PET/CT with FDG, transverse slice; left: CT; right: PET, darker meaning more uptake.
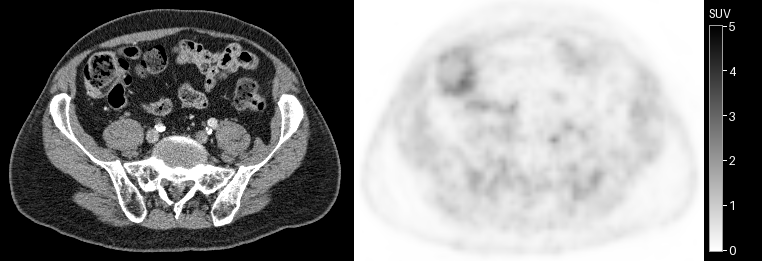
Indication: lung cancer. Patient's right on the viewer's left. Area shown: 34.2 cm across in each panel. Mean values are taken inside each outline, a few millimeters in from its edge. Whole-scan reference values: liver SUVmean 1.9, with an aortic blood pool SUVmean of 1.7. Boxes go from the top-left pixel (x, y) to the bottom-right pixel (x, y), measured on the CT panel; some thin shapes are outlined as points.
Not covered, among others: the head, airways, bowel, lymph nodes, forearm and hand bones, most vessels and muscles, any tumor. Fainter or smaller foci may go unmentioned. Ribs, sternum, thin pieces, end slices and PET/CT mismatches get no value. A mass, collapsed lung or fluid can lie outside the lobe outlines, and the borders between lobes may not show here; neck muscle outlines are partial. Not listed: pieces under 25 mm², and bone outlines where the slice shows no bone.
Pelvis.
[{"structure": "left iliac artery", "location": "(207, 118) to (217, 131)"}, {"structure": "right iliac artery", "location": "(155, 122) to (165, 131)"}, {"structure": "left iliac vein", "location": "(195, 132) to (208, 143)"}, {"structure": "right iliac vein", "location": "(146, 128) to (158, 143)"}, {"structure": "left deep back muscles", "location": "(183, 201) to (208, 228)", "uptake": "SUVmean about 0.5"}, {"structure": "right deep back muscles", "location": "(147, 199) to (171, 228)", "uptake": "SUVmean about 0.6"}, {"structure": "left gluteus maximus", "location": "(241, 198) to (269, 214)"}, {"structure": "right gluteus maximus", "location": "(72, 190) to (120, 223)", "uptake": "SUVmean about 0.8"}, {"structure": "left gluteus medius", "location": "outline (304, 121) (308, 138) (302, 160) (294, 171) (265, 194) (246, 198) (253, 178) (280, 154)", "uptake": "SUVmean about 0.8"}, {"structure": "right gluteus medius", "location": "outline (46, 121) (82, 158) (111, 181) (112, 195) (107, 197) (93, 191) (47, 157) (42, 143) (42, 124)", "uptake": "SUVmean about 0.8"}, {"structure": "left iliopsoas", "location": "(215, 108) to (280, 163)", "uptake": "SUVmean about 0.8"}, {"structure": "right iliopsoas", "location": "(72, 115) to (142, 158)", "uptake": "SUVmean about 0.7"}, {"structure": "left ilium", "location": "outline (281, 95) (292, 95) (297, 99) (302, 107) (302, 120) (271, 157) (249, 176) (231, 220) (216, 226) (210, 212) (219, 193) (235, 177) (241, 165) (248, 167) (262, 161) (280, 140) (278, 101)", "uptake": "SUVmean about 1.0"}, {"structure": "right ilium", "location": "outline (59, 93) (69, 96) (69, 124) (75, 137) (99, 159) (118, 161) (122, 165) (126, 177) (142, 196) (146, 210) (142, 220) (133, 221) (127, 217) (106, 168) (93, 161) (56, 126) (50, 102)", "uptake": "SUVmean about 0.9"}, {"structure": "sacrum", "location": "outline (152, 156) (162, 159) (169, 167) (208, 164) (231, 168) (234, 172) (225, 184) (208, 194) (196, 189) (176, 217) (173, 207) (190, 191) (195, 181) (190, 178) (175, 183) (161, 178) (160, 186) (171, 204) (161, 198) (157, 188) (144, 191) (138, 178) (130, 174) (124, 164)", "uptake": "SUVmean about 0.9"}, {"structure": "vertebra", "location": "(173, 138) to (188, 141)"}]